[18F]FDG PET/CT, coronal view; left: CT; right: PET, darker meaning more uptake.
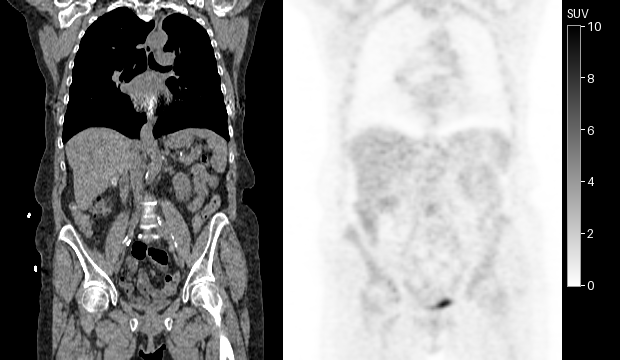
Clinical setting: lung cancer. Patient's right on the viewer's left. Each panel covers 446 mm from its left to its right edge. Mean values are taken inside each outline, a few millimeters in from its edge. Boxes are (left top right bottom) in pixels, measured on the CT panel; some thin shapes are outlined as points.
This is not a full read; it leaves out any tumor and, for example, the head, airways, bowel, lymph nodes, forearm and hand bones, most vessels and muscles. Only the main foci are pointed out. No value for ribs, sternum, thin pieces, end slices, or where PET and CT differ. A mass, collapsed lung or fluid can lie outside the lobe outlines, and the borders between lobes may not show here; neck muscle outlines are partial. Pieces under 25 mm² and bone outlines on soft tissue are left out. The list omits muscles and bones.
The plane lies in the middle of the trunk.
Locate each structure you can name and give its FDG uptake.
On this slice:
Left adrenal gland: (164 144 173 156)
Urinary bladder: (132 298 169 310); peak SUV 9.1 in this picture
Left kidney: (171 172 190 200); SUVmean 1.9
Liver: (65 127 136 207); SUVmean 2.2
Left lower lobe: (153 67 227 140); SUVmean 0.4
Right lower lobe: (62 69 145 141) and outline 139,51 143,51 145,54 146,66 144,70 137,72 130,80 126,81 127,75 134,70 136,64 126,63 122,68 115,67; SUVmean 0.3
Left upper lobe: (162 13 215 76); SUVmean 0.4
Right upper lobe: (73 7 153 80); SUVmean 0.3
Pancreas: (179 150 199 164); SUVmean 1.4
Spleen: outline 186,127 205,127 224,139 225,149 227,150 224,170 216,171 212,168 210,160 212,148 209,147 205,138 200,138 194,134 192,136 170,136 171,133; SUVmean 1.7
Stomach: (165 137 189 147)
Left atrium: (128 75 161 108); SUVmean 1.5
Aorta: (139 122 162 179) and (151 32 166 48); SUVmean 1.5
Left iliac artery: (158 216 171 237) and (172 242 176 246)
Right iliac artery: (120 232 131 256)
Left iliac vein: (155 225 168 239) and (178 255 183 267)
Right common iliac vein: (128 214 138 233)
Right iliac vein: (114 261 119 273)
Inferior vena cava: (128 144 141 200); SUVmean 1.6
Portal and splenic vein: (196 144 200 149)
Pulmonary artery: (159 54 170 65)
On PET there is increased uptake at (149 298 167 308), in or next to the urinary bladder (peak SUV 9.1 in this picture).